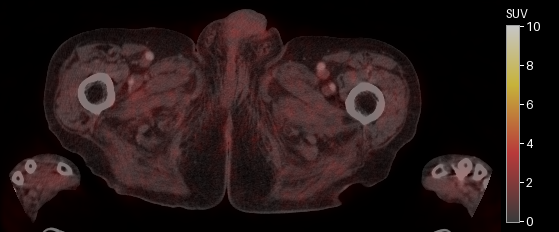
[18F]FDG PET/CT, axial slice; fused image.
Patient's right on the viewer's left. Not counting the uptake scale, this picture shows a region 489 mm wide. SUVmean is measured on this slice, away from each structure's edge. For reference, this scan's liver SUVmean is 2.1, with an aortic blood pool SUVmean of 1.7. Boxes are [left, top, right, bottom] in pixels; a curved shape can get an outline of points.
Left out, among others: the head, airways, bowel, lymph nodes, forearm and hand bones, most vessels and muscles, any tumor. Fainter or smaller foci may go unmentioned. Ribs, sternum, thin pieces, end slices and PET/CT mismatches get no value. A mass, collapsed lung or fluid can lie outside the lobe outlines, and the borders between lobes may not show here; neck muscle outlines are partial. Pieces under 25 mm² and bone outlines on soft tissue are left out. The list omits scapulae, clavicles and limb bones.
Upper thighs.
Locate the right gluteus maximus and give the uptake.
At [95, 129, 182, 191]; mean SUV 0.7.
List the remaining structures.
Left gluteus maximus: [283, 139, 361, 192]; mean SUV 0.8